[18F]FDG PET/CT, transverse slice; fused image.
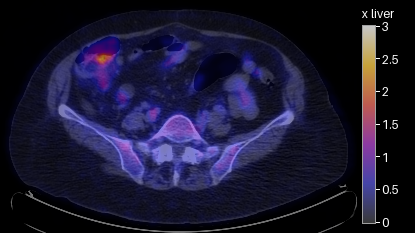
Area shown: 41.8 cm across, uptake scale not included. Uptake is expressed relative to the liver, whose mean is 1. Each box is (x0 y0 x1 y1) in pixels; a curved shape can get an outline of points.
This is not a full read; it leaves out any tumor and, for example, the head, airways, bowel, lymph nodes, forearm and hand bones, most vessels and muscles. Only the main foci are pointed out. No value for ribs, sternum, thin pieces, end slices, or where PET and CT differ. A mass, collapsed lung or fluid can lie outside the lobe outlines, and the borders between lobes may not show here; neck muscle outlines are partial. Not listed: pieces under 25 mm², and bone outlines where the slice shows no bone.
Lower abdomen, at the iliac crests.
On this slice:
Left iliac artery: (205 108 211 114)
Right iliac artery: (141 102 148 108)
Left iliac vein: (196 115 205 128)
Right iliac vein: (145 111 156 122)
Left paraspinal muscles: (181 166 208 189); about 0.3 x liver
Right paraspinal muscles: (145 162 171 188); about 0.4 x liver
Right gluteus maximus: (102 165 121 175)
Left gluteus medius: (234 127 285 167); about 0.3 x liver
Right gluteus medius: outline 64,120 91,131 108,143 116,151 118,162 105,158 74,139 64,129; about 0.3 x liver
Left psoas muscle: (204 108 228 134); about 0.3 x liver
Left iliacus muscle: (227 131 254 143)
Right psoas muscle: (123 110 143 129); about 0.4 x liver
Right iliacus muscle: (92 123 122 136)
Left iliac bone: outline 287,111 293,115 289,123 274,128 243,147 234,157 230,170 217,183 213,183 211,169 226,147 254,137; about 0.7 x liver
Right iliac bone: outline 60,105 65,105 103,133 129,141 143,167 141,183 122,168 120,155 110,142 91,128 62,116 59,113; about 0.7 x liver
Sacrum: (192 147 218 158) and (137 142 154 153)
Vertebra: (153 115 201 142) and (159 146 171 162) and (183 150 192 161); about 0.8 x liver